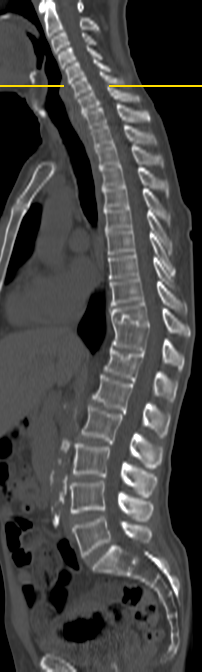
The yellow line on this side view shows where the following axial slice lies.
The slice is at C6.
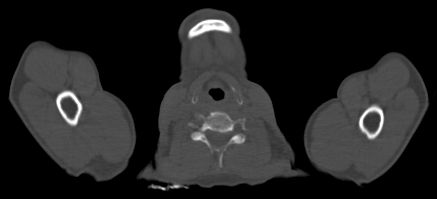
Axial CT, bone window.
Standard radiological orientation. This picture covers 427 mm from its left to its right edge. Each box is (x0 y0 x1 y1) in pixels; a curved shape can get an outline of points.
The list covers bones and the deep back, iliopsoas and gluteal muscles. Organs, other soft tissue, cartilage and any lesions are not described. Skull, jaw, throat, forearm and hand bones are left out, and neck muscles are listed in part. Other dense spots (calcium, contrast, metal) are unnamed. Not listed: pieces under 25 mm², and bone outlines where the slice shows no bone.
Anatomy:
- C6: outline 217,111 225,113 232,120 245,119 243,125 246,128 244,130 239,122 235,122 232,130 226,132 206,128 200,133 208,140 209,147 200,139 193,139 192,134 200,133 204,122 202,118 197,118 197,114 206,117 and (220 153 222 165) and (189 123 197 127)
- Part of C7: (230 134 245 142)
- Left humerus: (359 104 383 140)
- Right humerus: (56 89 81 126)
- Left paraspinal muscles (part): (224 148 249 170)
- Right paraspinal muscles (part): (186 148 208 168)